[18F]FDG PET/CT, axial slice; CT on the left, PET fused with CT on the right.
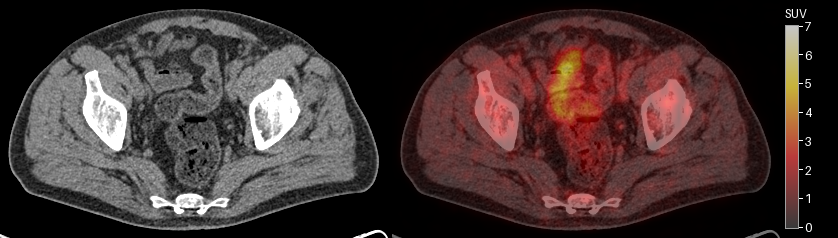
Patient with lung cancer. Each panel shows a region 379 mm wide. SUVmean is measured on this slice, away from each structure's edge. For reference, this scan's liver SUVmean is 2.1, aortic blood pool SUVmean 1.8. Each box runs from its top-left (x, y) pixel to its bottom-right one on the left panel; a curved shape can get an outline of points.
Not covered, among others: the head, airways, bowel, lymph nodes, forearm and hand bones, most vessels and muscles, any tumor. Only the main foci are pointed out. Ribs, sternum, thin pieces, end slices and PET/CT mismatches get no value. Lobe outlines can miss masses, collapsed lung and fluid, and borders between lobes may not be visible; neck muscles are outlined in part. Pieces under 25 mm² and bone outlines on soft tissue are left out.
The slice passes through the pelvis.
On this slice:
- Left external iliac or femoral artery: (230, 59) to (243, 73)
- Right external iliac artery: (127, 67) to (137, 78)
- Left external iliac vein: (225, 74) to (237, 100)
- Right iliac vein: (131, 78) to (144, 100)
- Left gluteus maximus: outline (348, 148) (354, 164) (351, 175) (282, 190) (249, 209) (231, 210) (231, 204) (245, 187) (268, 173) (332, 156); SUVmean 0.7
- Right gluteus maximus: outline (30, 141) (48, 153) (120, 179) (149, 202) (149, 212) (135, 214) (95, 195) (44, 180) (34, 172) (31, 164); SUVmean 0.7
- Left gluteus medius: (278, 82) to (349, 161); SUVmean 0.7
- Right gluteus medius: (28, 78) to (78, 155); SUVmean 0.8
- Left gluteus minimus: (285, 78) to (317, 143); SUVmean 0.7
- Right gluteus minimus: outline (70, 74) (78, 81) (80, 117) (100, 144) (79, 137) (65, 120) (62, 96); SUVmean 0.9
- Left iliopsoas: (238, 50) to (300, 98); SUVmean 1.3
- Right iliopsoas: (82, 51) to (127, 101); SUVmean 1.4
- Left ilium and acetabulum: (250, 79) to (300, 149); SUVmean 1.6
- Right ilium: (84, 71) to (126, 150); SUVmean 1.8
- Sacrum: (150, 193) to (227, 214); SUVmean 1.4
There is increased uptake at (161, 54) to (186, 99) and (164, 105) to (168, 112) (brightest of these: peak SUV 5.5 in this picture).